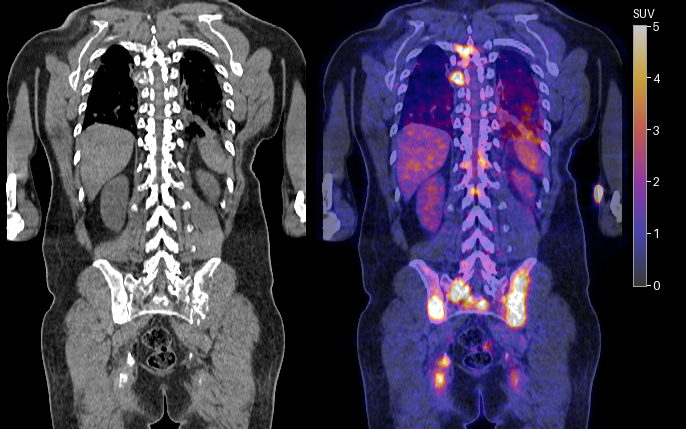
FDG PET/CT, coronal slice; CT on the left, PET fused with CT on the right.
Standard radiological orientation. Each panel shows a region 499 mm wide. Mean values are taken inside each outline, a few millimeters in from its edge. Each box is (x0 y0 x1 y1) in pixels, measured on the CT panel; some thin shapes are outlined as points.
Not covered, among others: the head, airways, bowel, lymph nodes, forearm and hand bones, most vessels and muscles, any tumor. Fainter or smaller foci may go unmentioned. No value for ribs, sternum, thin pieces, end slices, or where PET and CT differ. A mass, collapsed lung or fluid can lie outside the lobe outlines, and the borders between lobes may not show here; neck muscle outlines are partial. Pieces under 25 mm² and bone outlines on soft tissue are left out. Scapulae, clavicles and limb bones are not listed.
The plane lies in the back part of the trunk.
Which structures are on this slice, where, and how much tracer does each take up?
Left kidney at (196 170 219 199). Right kidney (100 174 128 229): SUVmean 2.0. Liver (80 124 133 201): SUVmean 2.1. Left lower lobe (179 51 221 132) and (185 122 204 136) and (219 120 225 128) and (214 103 219 115): SUVmean 1.5. Right lower lobe, (82 56 136 134), SUVmean 1.1. The right upper lobe is at (100 45 128 63). Spleen, (197 139 231 171), SUVmean 2.6. Left deep back muscles (157 15 175 48) and (174 230 193 258) and (177 212 184 226): SUVmean 0.9. The right deep back muscles are at (130 19 150 46) and (136 227 148 258), SUVmean 0.8. The left gluteus maximus is at (190 296 256 428), SUVmean 0.6. Right gluteus maximus, (65 300 134 428), SUVmean 0.6. Left gluteus medius (209 264 236 314): SUVmean 0.8. The right gluteus medius is at (77 266 111 323), SUVmean 0.6. Left hip bone, (192 257 219 323), SUVmean 2.0 away from the focus. Right hip bone (93 259 126 323) and (119 373 126 387) and (127 354 133 366): SUVmean 1.8 outside the foci. Sacrum (124 274 191 323): SUVmean 2.3 outside the focus. Vertebrae (parts of 15 levels), (152 26 154 33) and (151 37 156 46) and (168 41 174 48) and (134 43 163 57) and (141 56 153 66) and (157 56 170 68) and (162 67 167 81) and (148 71 152 83) and (150 90 153 100) and (164 90 168 100) and (147 105 154 115) and (164 105 170 115) and (144 118 154 140) and (164 120 174 140) and (144 137 154 154) and (162 139 174 156) and (143 154 154 179) and (161 154 174 181) and outline 148,174 151,183 156,184 156,199 153,203 151,203 150,199 151,187 147,186 142,190 139,190 138,188 138,185 145,183 and outline 168,174 170,174 170,179 174,182 182,182 182,188 178,186 168,186 168,203 165,203 160,189 161,184 167,183 and (145 197 149 207) and (169 197 173 207) and (182 200 189 209) and (132 204 137 209) and (150 206 171 228) and (146 221 149 229) and (172 221 175 229) and (186 225 191 231) and (149 229 172 248) and (145 242 148 252) and (173 242 177 252) and (192 245 194 250) and (148 251 174 271) and (143 260 156 280) and outline 176,260 177,262 179,262 178,269 180,273 174,273 171,282 171,279 166,274 166,270 168,272 171,272, SUVmean 1.9 away from the foci. Right ribs at (121 41 132 50) and (90 49 103 61) and (134 54 139 65) and (84 69 92 80) and (139 71 146 83) and (82 84 90 95) and (142 86 148 96) and (79 103 85 113) and (140 103 147 111) and (138 118 145 128) and (74 126 79 136) and (138 139 142 145) and (74 150 79 164) and (137 165 141 171) and (79 187 82 199). Left ribs: outline 179,39 196,39 197,41 201,41 211,47 217,55 214,55 211,51 205,50 196,44 178,44 and (172 52 180 61) and (216 66 226 78) and (169 67 176 78) and (224 82 231 95) and (169 86 176 96) and (227 99 232 110) and (172 101 179 111) and (228 120 234 134) and (175 120 181 130) and (177 139 182 145) and (225 141 234 154) and (177 163 183 171) and (228 178 231 192) and (221 200 224 207).
A focus of increased uptake lies at the level of the abdomen, 20 cm left of the midline, at (278 185 286 201); peak above SUV 5, the top of the scale. An area of increased uptake lies at the edge of the left hip bone, covering (190 272 210 325); peak above SUV 5, the top of the scale. A focus of increased uptake lies in the right hip bone, at (112 296 126 317); peak above SUV 5, the top of the scale. A focus of increased uptake lies at the edge of the sacrum, at (133 281 154 301); peak above SUV 5, the top of the scale. Focal uptake at the edge of a right rib, at (133 71 148 85): peak above SUV 5, the top of the scale. A focus of increased uptake lies at the edge of the spine, at (140 45 155 57); peak above SUV 5, the top of the scale. At the edge of a vertebra, degenerative change or muscle can take up FDG; infection, inflammation or a tumor can look the same.